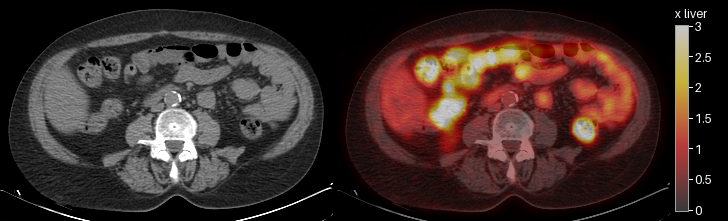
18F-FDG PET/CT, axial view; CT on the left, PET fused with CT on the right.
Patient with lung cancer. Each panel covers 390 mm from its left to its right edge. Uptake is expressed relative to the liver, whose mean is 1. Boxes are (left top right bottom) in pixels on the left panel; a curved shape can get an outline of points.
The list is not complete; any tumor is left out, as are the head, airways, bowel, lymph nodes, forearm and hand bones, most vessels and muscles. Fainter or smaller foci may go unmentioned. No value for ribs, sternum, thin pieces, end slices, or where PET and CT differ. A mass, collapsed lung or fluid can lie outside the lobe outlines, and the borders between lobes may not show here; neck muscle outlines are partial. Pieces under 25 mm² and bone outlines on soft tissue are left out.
Abdominal level.
Outlined structures:
Liver: (45 67 89 133); mean uptake on this slice 1.0 times the whole liver's mean
Aorta: (164 90 180 105)
Inferior vena cava: (151 103 163 111)
Left deep back muscles: (182 155 225 190); mean uptake 0.3 times the liver's
Right deep back muscles: (120 154 168 192); mean uptake 0.3 times the liver's
Left psoas: (196 112 218 143); mean uptake 0.3 times the liver's
Right psoas: (126 116 151 144); mean uptake 0.5 times the liver's
Vertebrae (parts of two levels): (138 109 197 157) and (157 151 168 160) and (179 151 191 160) and (170 164 177 178); mean uptake 0.3 times the liver's
There is increased uptake outside the named organs at (236 119 256 141) and (179 67 189 77) (highest among them: peak above 3 times the liver's mean, the top of the scale). Uptake is also increased at (93 45 182 128) and (80 57 103 81) (highest among them: peak above 3 times the liver's mean, the top of the scale).